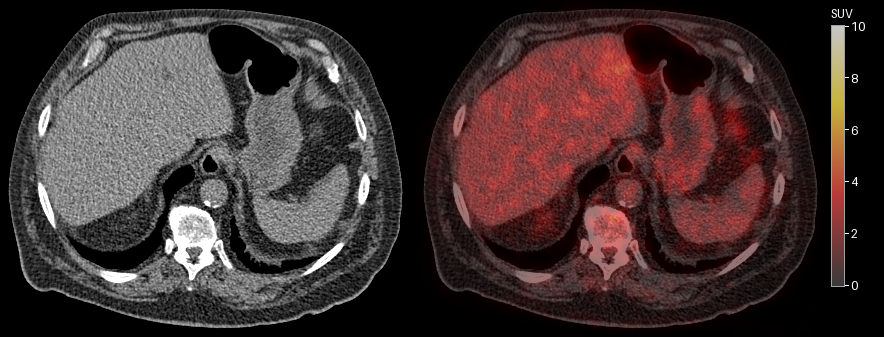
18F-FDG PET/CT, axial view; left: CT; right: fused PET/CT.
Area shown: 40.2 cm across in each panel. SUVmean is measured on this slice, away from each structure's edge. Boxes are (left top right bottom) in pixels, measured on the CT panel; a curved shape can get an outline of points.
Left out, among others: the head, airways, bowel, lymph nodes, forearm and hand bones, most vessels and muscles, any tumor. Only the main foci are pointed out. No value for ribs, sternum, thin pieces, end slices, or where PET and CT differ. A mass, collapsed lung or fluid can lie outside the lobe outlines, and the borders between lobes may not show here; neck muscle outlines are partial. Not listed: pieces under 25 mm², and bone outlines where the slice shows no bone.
Level of the lung bases and upper abdomen.
| Structure | Location | Uptake |
|---|---|---|
| liver | (44 33 233 225) | SUVmean 2.4 |
| left lower lobe | outline 231,220 247,254 258,263 280,266 284,261 312,260 297,268 277,272 254,271 231,248 | - |
| right lower lobe | outline 165,209 160,241 141,262 130,268 99,265 82,256 74,246 73,241 97,252 117,253 135,248 154,231 and (164 166 193 205) | SUVmean 0.3 |
| spleen | (253 164 347 243) | SUVmean 1.8 |
| stomach | (208 24 301 194) | SUVmean 1.2; within 1 cm of its outline or inside it: peak SUV 4.2 in this picture |
| aorta | (201 180 227 206) | SUVmean 1.9 |
| inferior vena cava | (161 143 184 163) | SUVmean 1.9 |
| left deep back muscles | (198 269 257 299) | SUVmean 0.8 |
| right deep back muscles | (131 263 186 294) | SUVmean 0.8 |
| vertebrae (parts of two levels) | (172 206 214 259) and (174 257 212 279) | SUVmean 2.5 |
| right ribs | (39 107 49 135) and (39 184 55 228) and (166 240 174 252) and (102 272 136 282) | - |
| left ribs | (356 112 364 140) and (359 175 367 203) and (214 241 232 267) and (301 244 341 276) | - |